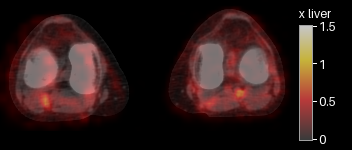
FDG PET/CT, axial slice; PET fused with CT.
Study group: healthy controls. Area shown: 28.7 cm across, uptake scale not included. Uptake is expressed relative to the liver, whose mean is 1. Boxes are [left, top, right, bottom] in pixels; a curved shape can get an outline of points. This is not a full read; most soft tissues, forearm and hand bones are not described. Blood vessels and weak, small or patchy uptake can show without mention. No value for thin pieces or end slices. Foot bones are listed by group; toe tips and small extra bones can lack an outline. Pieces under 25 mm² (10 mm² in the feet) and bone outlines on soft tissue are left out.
Level of the knees.
Left femur, [194, 41, 223, 89] and [238, 46, 268, 84], mean uptake 0.1 times the liver's. Right femur, [68, 42, 101, 94] and [24, 47, 57, 88], mean uptake 0.1 times the liver's.